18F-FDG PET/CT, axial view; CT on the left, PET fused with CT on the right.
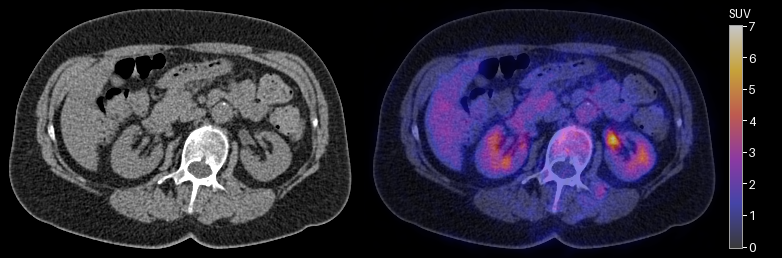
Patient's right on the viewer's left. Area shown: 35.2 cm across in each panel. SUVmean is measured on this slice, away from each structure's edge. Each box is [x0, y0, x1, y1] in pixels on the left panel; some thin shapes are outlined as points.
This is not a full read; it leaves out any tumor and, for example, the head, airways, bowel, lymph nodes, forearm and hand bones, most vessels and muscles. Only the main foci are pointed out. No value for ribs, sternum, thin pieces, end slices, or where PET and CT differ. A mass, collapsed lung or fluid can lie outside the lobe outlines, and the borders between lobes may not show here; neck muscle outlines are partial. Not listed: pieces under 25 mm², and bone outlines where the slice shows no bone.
The slice passes through the abdomen.
| Structure | Location | Uptake |
|---|---|---|
| gallbladder | [111, 74, 121, 84] | - |
| left kidney | [240, 131, 291, 181] | SUVmean 2.7 |
| right kidney | [111, 125, 162, 178] | SUVmean 2.7 |
| liver | [60, 59, 114, 170] | SUVmean 2.0 |
| pancreas | [157, 89, 194, 116] | SUVmean 2.2 |
| stomach | [160, 59, 231, 88] | SUVmean 1.3 |
| aorta | [211, 102, 233, 122] | SUVmean 2.1 |
| inferior vena cava | [180, 111, 199, 121] | - |
| left deep back muscles | [199, 189, 268, 222] | SUVmean 1.1 |
| right deep back muscles | [115, 186, 188, 219] | SUVmean 0.8 |
| left psoas | [225, 145, 236, 178] | - |
| right psoas | [165, 146, 171, 164] | - |
| vertebra | outline 210,125 227,135 227,156 214,174 221,187 199,184 189,211 194,183 190,179 178,184 173,178 159,180 179,170 189,134 | SUVmean 2.4 |
| right rib | [48, 126, 53, 138] | - |
On PET there is increased uptake at [244, 133, 254, 148] and [275, 151, 281, 160], in or next to the left kidney (brightest of these: peak SUV 6.5 in this picture). On PET there is increased uptake at [139, 158, 145, 165], in or next to the right kidney (peak SUV 4.4 in this picture).